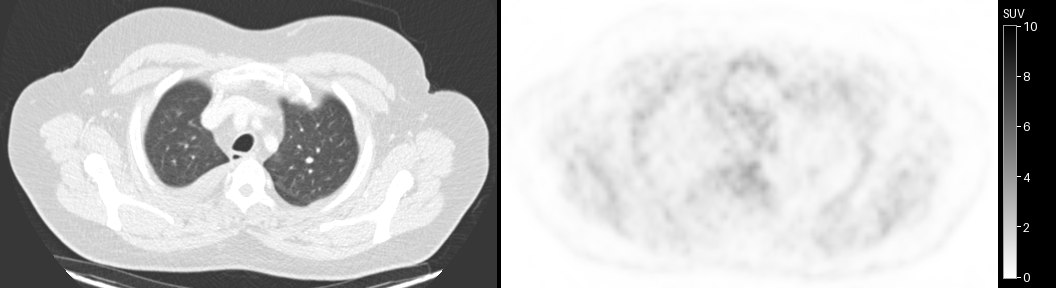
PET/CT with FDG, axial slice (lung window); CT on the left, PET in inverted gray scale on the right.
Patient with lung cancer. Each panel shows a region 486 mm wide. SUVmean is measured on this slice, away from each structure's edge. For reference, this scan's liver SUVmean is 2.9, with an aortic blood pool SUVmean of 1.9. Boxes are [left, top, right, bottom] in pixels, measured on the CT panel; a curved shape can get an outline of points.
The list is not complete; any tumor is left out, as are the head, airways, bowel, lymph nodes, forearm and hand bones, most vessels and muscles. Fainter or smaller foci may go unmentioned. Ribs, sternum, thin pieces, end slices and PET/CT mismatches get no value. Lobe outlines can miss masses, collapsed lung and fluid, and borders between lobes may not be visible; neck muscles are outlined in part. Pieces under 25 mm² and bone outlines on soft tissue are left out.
Chest.
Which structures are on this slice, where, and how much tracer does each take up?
Lower lobe of the left lung: [279, 193, 301, 206]. Upper lobe of the left lung [264, 94, 358, 206]: mean SUV 0.6, well below the liver. Upper lobe of the right lung, [144, 79, 228, 195], mean SUV 0.7, well below the liver. The left paraspinal muscles are at [247, 205, 278, 230], mean SUV 0.7. Right paraspinal muscles [204, 200, 238, 229]: mean SUV 0.7. The left scapula is at outline 402,170 411,175 412,184 398,200 386,239 373,241 375,224 369,220 336,225 323,231 320,228 323,223 373,212 383,202 394,177, mean SUV 1.4. The right scapula is at outline 91,154 103,158 122,194 156,209 171,222 142,206 124,203 117,211 120,228 110,227 98,184 85,169 85,160, mean SUV 1.6. The sternum is at [227, 62, 283, 85]. Vertebra, [225, 161, 275, 210], mean SUV 2.5. The right ribs are at [155, 71, 180, 96] and outline 136,113 138,113 141,158 152,184 139,169 133,152 130,133. The left ribs are at [298, 79, 311, 101] and [333, 85, 355, 113] and outline 367,142 371,146 368,165 357,186 342,201 322,210 349,186 363,158.